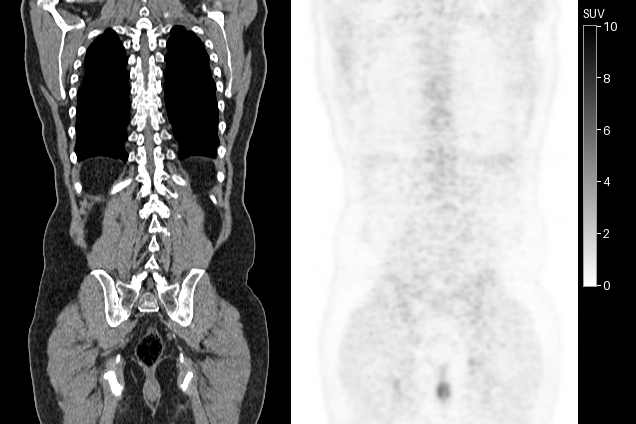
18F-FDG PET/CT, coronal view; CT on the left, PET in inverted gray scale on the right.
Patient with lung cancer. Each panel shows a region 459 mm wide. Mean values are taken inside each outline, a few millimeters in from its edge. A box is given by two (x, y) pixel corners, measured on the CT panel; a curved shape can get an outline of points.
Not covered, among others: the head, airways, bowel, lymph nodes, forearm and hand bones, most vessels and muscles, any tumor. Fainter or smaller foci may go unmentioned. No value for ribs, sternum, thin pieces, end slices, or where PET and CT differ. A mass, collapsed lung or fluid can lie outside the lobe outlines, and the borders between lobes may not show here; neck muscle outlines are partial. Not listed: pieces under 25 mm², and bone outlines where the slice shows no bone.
The plane lies in the back part of the trunk.
Outlined structures:
- Left lower lobe: (164, 49)-(217, 157); SUVmean 0.5
- Right lower lobe: (76, 58)-(128, 160); SUVmean 0.6
- Left upper lobe: (166, 26)-(204, 52); SUVmean 0.4
- Right upper lobe: (85, 32)-(125, 65); SUVmean 0.5
- Left deep back muscles: (159, 189)-(194, 273) and (148, 0)-(165, 23); SUVmean 1.0
- Right deep back muscles: (115, 201)-(146, 279) and (119, 0)-(139, 25); SUVmean 1.0
- Left gluteus maximus: (201, 300)-(248, 423); SUVmean 0.8
- Right gluteus maximus: (49, 302)-(100, 423); SUVmean 0.9
- Left gluteus medius: (194, 276)-(217, 329); SUVmean 1.0
- Right gluteus medius: (79, 274)-(104, 327); SUVmean 1.1
- Left ilium: (175, 268)-(202, 325); SUVmean 1.7
- Left ischium: (180, 371)-(191, 389)
- Left hip bone: (180, 355)-(182, 361)
- Right ilium: (93, 270)-(123, 325); SUVmean 1.7
- Right ischium: (104, 371)-(121, 395); SUVmean 1.1
- Right hip bone: (117, 356)-(118, 361)
- Sacrum: (116, 281)-(139, 318) and (156, 283)-(177, 320) and (138, 296)-(157, 312); SUVmean 1.3
- Left scapula: outline (217, 6) (220, 6) (223, 15) (223, 31) (228, 47) (229, 63) (231, 68) (231, 82) (228, 97) (225, 95) (225, 88) (227, 87) (227, 84) (230, 80) (230, 69) (227, 63) (228, 54) (225, 38) (219, 24) (212, 18) (208, 18) (207, 16) (207, 11) (212, 11) and (203, 6)-(205, 10); SUVmean 1.0
- Right scapula: outline (38, 0) (57, 0) (54, 8) (66, 24) (72, 26) (73, 24) (82, 23) (82, 27) (78, 29) (73, 27) (66, 31) (62, 41) (59, 61) (61, 83) (64, 90) (63, 98) (60, 93) (58, 65) (62, 32) (51, 11) (40, 7); SUVmean 1.0
- Vertebrae (parts of 18 levels): (141, 0)-(145, 1) and (140, 8)-(148, 16) and (136, 19)-(151, 29) and (147, 24)-(162, 40) and (124, 26)-(139, 40) and (132, 39)-(139, 50) and (149, 39)-(156, 50) and (149, 56)-(154, 70) and (136, 58)-(139, 70) and (149, 71)-(155, 85) and (135, 73)-(142, 85) and (146, 86)-(156, 100) and (136, 88)-(144, 102) and (136, 103)-(146, 117) and (148, 103)-(158, 117) and (152, 118)-(157, 128) and (138, 120)-(144, 130) and (154, 133)-(160, 143) and (136, 135)-(142, 143) and (135, 146)-(145, 168) and (154, 146)-(164, 168) and (136, 167)-(168, 194) and (162, 184)-(176, 196) and (136, 186)-(143, 198) and (144, 195)-(163, 217) and (165, 206)-(168, 217) and (140, 210)-(143, 217) and (149, 214)-(159, 232) and (149, 236)-(157, 250) and (146, 255)-(156, 267) and (136, 272)-(146, 280) and (152, 272)-(161, 282); SUVmean 1.7
- Right ribs: (110, 26)-(124, 33) and (89, 30)-(101, 38) and (124, 41)-(129, 48) and (79, 47)-(84, 55) and (128, 54)-(134, 65) and (75, 60)-(80, 68) and (130, 68)-(135, 80) and (71, 75)-(76, 83) and (131, 83)-(135, 95) and (70, 88)-(76, 98) and (132, 98)-(135, 108) and (69, 107)-(75, 117) and (132, 116)-(135, 125) and (69, 128)-(75, 138) and (129, 131)-(136, 140) and (71, 152)-(76, 162) and (129, 152)-(134, 160) and (110, 180)-(129, 194) and (76, 182)-(80, 190)
- Left ribs: (163, 26)-(171, 31) and (191, 26)-(201, 33) and (158, 39)-(164, 46) and (205, 39)-(210, 48) and (155, 53)-(162, 61) and (210, 54)-(215, 61) and (155, 66)-(160, 78) and (213, 68)-(219, 76) and (156, 83)-(160, 93) and (216, 83)-(221, 91) and (158, 99)-(160, 106) and (218, 101)-(223, 112) and (158, 113)-(162, 123) and (218, 122)-(224, 134) and (160, 129)-(169, 138) and (218, 146)-(224, 157) and (166, 150)-(174, 158) and (216, 171)-(222, 179) and (173, 176)-(184, 185) and (209, 193)-(214, 202)
Further areas of uptake in the abdomen or pelvis: (147, 385)-(153, 395); peak SUV 5.2 in this picture.